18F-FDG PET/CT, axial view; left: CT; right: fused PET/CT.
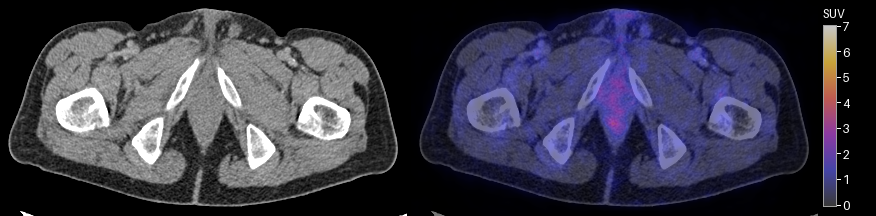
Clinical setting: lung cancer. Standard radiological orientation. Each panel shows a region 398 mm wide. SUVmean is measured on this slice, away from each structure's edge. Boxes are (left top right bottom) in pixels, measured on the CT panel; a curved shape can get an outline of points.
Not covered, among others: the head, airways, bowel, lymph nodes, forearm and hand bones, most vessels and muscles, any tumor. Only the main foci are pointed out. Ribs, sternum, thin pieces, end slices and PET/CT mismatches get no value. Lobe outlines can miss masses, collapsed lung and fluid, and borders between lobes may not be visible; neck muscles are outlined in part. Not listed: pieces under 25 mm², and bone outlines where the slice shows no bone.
Pelvic level.
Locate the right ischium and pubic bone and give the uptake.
Outline 197,58 198,65 184,96 172,110 166,110 180,77; SUVmean 1.0.
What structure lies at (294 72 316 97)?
Left iliopsoas, SUVmean 0.9.
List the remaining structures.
Right iliopsoas: (93 63 118 90); SUVmean 1.0
Left femur: (297 96 350 140); SUVmean 0.7
Right ischium: (133 117 162 162); SUVmean 1.0
Left ischium: (246 125 275 168); SUVmean 0.9
Right femur: (55 88 109 132); SUVmean 0.6
Right gluteus maximus: (46 131 182 182); SUVmean 0.5
Left gluteus maximus: (220 143 355 185); SUVmean 0.5
Left pubic bone: (216 65 241 110); SUVmean 1.1